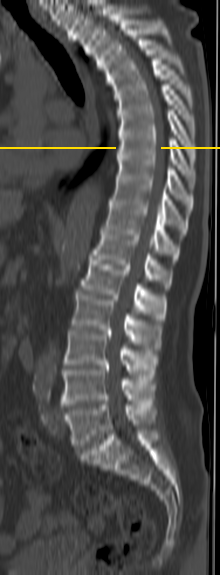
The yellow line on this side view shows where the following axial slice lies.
The line crosses the T8 vertebral body.
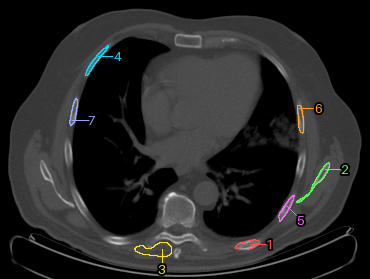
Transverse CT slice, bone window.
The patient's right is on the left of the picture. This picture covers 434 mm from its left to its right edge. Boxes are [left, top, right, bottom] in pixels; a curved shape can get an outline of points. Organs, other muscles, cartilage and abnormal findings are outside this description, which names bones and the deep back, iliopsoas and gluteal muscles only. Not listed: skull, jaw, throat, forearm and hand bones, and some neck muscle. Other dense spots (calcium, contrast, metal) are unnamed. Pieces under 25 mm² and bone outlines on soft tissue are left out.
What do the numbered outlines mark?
1: left 8th rib
2: left scapula
3: right deep back muscles
4: right 4th rib
5: left 7th rib
6: left 5th rib
7: right 5th rib
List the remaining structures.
Part of T7: [174, 248, 179, 257]
T8 vertebra: [162, 193, 194, 227] and outline 162,232 176,237 192,234 205,243 206,249 189,240 176,244 166,238 148,247 147,241
Left 4th rib: [266, 54, 288, 79]
Left 6th rib: [296, 154, 305, 177]
Right 6th rib: [64, 141, 71, 166]
Right 7th rib: [72, 189, 87, 219]
Right 8th rib: [105, 237, 130, 244]
Sternum: [174, 33, 202, 47]
Right scapula: outline 41,161 46,165 57,191 74,206 64,202 55,191 53,185 43,177 40,170
Left deep back muscles: [182, 244, 220, 258]